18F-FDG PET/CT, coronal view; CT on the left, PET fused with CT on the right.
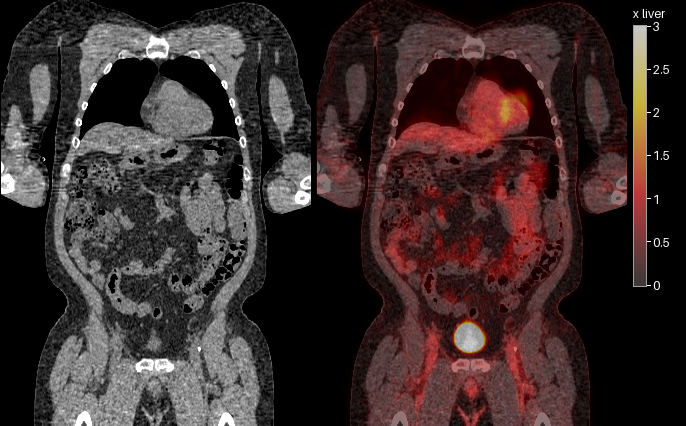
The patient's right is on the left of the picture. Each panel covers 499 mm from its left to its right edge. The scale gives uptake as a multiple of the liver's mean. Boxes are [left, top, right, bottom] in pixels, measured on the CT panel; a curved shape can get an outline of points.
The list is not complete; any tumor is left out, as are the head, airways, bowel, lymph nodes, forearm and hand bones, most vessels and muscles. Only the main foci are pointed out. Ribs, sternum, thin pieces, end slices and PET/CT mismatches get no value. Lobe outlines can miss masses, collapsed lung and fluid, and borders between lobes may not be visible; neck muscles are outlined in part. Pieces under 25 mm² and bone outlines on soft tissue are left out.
The plane lies in the front part of the trunk.
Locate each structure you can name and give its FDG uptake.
Outlined structures:
- Urinary bladder: [147, 337, 160, 350]; peak above 3 times the liver's mean, the top of the scale
- Liver: [77, 123, 172, 157]; mean uptake on this slice 0.8 times the whole liver's mean
- Right middle lobe: [80, 89, 145, 138]; mean uptake 0.3 times the liver's
- Left upper lobe: outline 182,57 183,59 201,61 218,79 228,98 237,138 233,138 230,135 212,135 215,117 208,102 189,88 184,87 179,81 172,80 161,74 160,69 163,64; mean uptake 0.3 times the liver's
- Right upper lobe: [95, 59, 156, 96]; mean uptake 0.2 times the liver's
- Stomach: [119, 143, 191, 169]; mean uptake 0.3 times the liver's
- Myocardium: [181, 98, 213, 134]; mean uptake 1.2 times the liver's
- Left ventricle: [188, 104, 208, 129]; mean uptake 1.1 times the liver's
- Right ventricle: [152, 81, 190, 137]; mean uptake 1.0 times the liver's
- Left external iliac or femoral artery: [194, 335, 201, 352]
- Right external iliac or femoral artery: [110, 332, 117, 347]
- Left external iliac or femoral vein: [190, 344, 199, 368]; mean uptake 0.9 times the liver's
- Right external iliac or femoral vein: [112, 343, 121, 366]; mean uptake 0.9 times the liver's
- Left iliopsoas: [202, 316, 222, 374]; mean uptake 0.3 times the liver's
- Right iliopsoas: [90, 325, 109, 375]; mean uptake 0.3 times the liver's
- Left pubic bone near the pubic tubercle: [155, 359, 172, 371]; mean uptake 0.6 times the liver's
- Right pubic bone near the pubic tubercle: [135, 359, 152, 371]; mean uptake 0.6 times the liver's
- Left femur: [218, 411, 234, 425]; mean uptake 0.2 times the liver's
- Right femur: [75, 410, 91, 425]; mean uptake 0.2 times the liver's
- Right humerus: [1, 165, 3, 172]
- Sternum: [146, 37, 168, 58]
- Right ribs: [119, 51, 123, 58] and [104, 64, 111, 74] and [91, 83, 95, 91] and [82, 102, 87, 109] and [76, 119, 81, 126] and [73, 138, 79, 147] and [63, 164, 68, 167]
- Left ribs: [190, 51, 198, 58] and [208, 64, 213, 72] and [221, 81, 226, 88] and [229, 100, 234, 107] and [235, 117, 240, 123] and [239, 138, 245, 147] and [244, 168, 249, 179]
On PET there is increased uptake at [138, 322, 168, 352], in or next to the urinary bladder (peak above 3 times the liver's mean, the top of the scale). The bladder's area of uptake on PET is larger than its outline on the CT.